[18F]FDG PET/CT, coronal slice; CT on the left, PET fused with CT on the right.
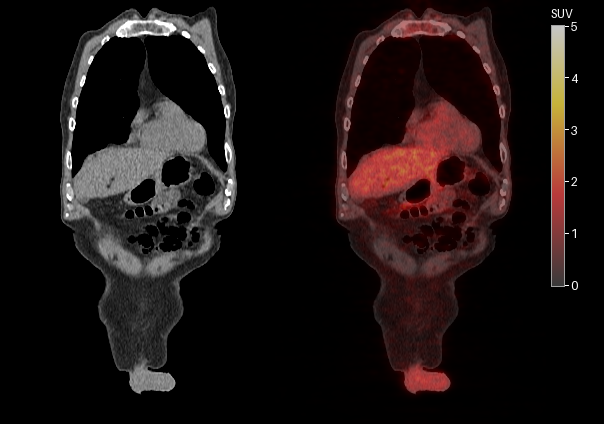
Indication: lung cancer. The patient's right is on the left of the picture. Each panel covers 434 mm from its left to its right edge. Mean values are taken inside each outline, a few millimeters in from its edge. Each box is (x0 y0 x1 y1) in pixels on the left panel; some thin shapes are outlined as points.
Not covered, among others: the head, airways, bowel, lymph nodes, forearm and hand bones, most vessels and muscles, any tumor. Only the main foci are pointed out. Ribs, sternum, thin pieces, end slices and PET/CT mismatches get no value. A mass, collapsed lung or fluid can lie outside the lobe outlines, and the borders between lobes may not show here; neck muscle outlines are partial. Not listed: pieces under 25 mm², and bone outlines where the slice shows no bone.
The plane lies in the front part of the trunk.
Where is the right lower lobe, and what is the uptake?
Outline 98,139 109,142 94,151 86,153 81,159 77,170 72,173 72,150 82,144 97,141; SUVmean about 0.3, well below the liver.
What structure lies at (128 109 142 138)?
Right atrium, SUVmean about 0.8, below the liver.
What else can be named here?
Left ribs: (182 32 189 37) and (198 47 203 53) and (208 64 214 72) and (219 84 224 95) and (224 105 229 117) and (224 143 230 160)
Myocardium: (173 118 207 151); SUVmean about 0.9, below the liver
Gallbladder: (79 197 88 202)
Sternum: (124 21 164 35)
Left ventricle: (181 124 202 145); SUVmean about 1.1, below the liver
Stomach: (124 156 190 203); SUVmean about 0.6, well below the liver
Left upper lobe: (145 36 225 168); SUVmean about 0.2, well below the liver
Right ribs: (101 38 108 44) and (88 56 92 63) and (79 75 84 85) and (72 98 77 106) and (69 118 74 130) and (67 150 70 166)
Right upper lobe: (84 38 143 104); SUVmean about 0.2, well below the liver
Liver: (74 148 171 198); SUVmean about 1.8
Right ventricle: (140 101 186 151); SUVmean about 1.2, below the liver
Right middle lobe: (72 84 137 149); SUVmean about 0.2, well below the liver